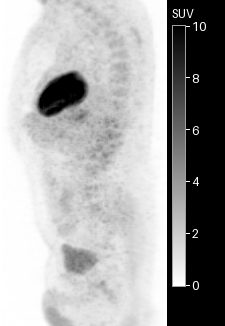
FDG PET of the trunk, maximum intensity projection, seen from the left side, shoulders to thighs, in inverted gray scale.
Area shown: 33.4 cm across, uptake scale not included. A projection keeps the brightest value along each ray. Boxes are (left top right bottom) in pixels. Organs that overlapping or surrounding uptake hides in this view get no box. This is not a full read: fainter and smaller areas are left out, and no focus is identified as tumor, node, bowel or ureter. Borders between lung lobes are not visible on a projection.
| Structure | Location | Uptake |
|---|---|---|
| heart | (28 62 100 119) | peak above the display maximum of SUV 10 |
| bladder | (60 244 100 276) | SUV up to 5.5 here |
| kidney region | (86 112 127 176) | SUV up to 5.3 here |